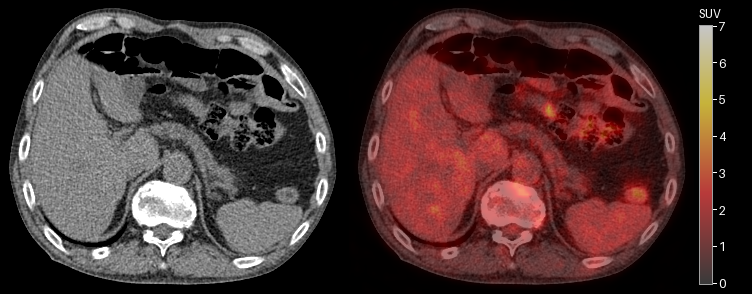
18F-FDG PET/CT, transverse slice; left: CT; right: fused PET/CT.
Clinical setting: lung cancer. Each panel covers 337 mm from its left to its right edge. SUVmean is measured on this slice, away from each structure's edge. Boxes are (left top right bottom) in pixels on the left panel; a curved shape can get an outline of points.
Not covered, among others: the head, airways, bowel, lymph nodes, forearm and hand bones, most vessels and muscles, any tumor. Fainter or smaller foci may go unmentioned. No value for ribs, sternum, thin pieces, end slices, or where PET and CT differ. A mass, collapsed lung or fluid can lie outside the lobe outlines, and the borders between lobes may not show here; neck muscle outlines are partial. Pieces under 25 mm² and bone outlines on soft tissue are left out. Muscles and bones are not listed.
Abdomen.
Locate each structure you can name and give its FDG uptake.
The left adrenal gland is at (205 181 218 198). Liver (30 53 158 240): SUVmean 2.0. Right lower lobe at (110 233 120 243). Pancreas outline 161,122 178,122 197,133 214,160 232,174 232,181 228,183 211,173 186,141 153,133 151,125: SUVmean 1.5, below the liver. Spleen (216 199 301 252): SUVmean 2.1, similar to the liver. The aorta is at (162 153 192 183), SUVmean 1.9, similar to the liver. The inferior vena cava is at (125 161 144 175). Portal and splenic vein: (215 181 230 189) and (113 133 121 144).